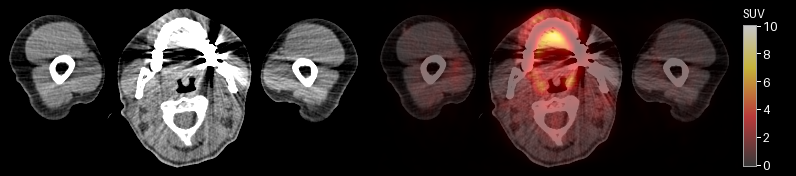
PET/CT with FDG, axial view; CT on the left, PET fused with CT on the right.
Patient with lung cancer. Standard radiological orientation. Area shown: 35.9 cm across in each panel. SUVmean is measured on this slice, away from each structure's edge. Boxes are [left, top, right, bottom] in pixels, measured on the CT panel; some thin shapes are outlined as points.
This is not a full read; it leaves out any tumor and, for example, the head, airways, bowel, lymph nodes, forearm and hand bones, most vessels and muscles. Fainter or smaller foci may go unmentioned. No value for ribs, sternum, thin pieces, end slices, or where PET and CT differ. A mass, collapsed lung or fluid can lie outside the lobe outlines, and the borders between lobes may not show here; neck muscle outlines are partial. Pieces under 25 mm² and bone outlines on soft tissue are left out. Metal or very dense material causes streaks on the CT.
Level of the upper cervical spine.
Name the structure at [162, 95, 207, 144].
Cervical vertebra, SUVmean about 1.9.
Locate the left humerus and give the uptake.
At [293, 58, 317, 87]; SUVmean about 0.4.
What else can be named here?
Right humerus: [50, 55, 73, 84]; SUVmean about 0.5
An area of increased uptake lies at the level of the upper neck, near the midline, next to the spine, covering [154, 26, 211, 101]; peak SUV 8.0 in this picture. Increased uptake at the level of the upper neck, over 4 cm in front of the spine, near the midline covers [149, 10, 211, 42] (peak SUV 5.2 in this picture).